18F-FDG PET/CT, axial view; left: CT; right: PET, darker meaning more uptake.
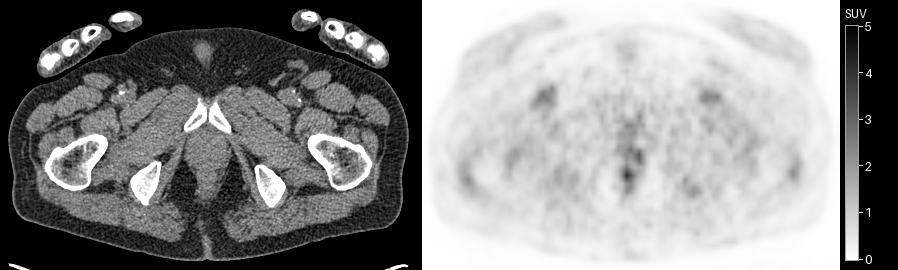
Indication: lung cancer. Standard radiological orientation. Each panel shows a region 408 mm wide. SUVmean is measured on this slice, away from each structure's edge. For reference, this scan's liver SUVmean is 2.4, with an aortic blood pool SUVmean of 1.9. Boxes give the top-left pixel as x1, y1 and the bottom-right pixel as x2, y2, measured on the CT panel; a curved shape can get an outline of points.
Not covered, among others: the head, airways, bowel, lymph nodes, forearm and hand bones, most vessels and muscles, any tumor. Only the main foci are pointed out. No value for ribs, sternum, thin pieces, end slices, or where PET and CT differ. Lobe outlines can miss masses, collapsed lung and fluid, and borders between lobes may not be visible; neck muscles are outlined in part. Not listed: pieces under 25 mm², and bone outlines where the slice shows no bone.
The slice passes through the pelvis.
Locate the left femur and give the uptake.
At x1=307 y1=133 x2=371 y2=190; SUVmean 0.9.
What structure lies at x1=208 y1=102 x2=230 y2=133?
Left pubic body, SUVmean 1.6.
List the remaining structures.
Left iliopsoas: x1=302 y1=108 x2=333 y2=129; SUVmean 1.1
Right gluteus maximus: x1=48 y1=191 x2=181 y2=238; SUVmean 0.7
Right ischium: x1=131 y1=162 x2=161 y2=204; SUVmean 1.3
Right pubic body: x1=184 y1=101 x2=206 y2=132; SUVmean 1.3
Left ischium: x1=254 y1=165 x2=284 y2=207; SUVmean 1.4
Left gluteus maximus: x1=227 y1=190 x2=370 y2=240; SUVmean 0.6
Right iliopsoas: x1=82 y1=108 x2=113 y2=129; SUVmean 0.9
Right femur: x1=45 y1=134 x2=107 y2=190; SUVmean 0.9